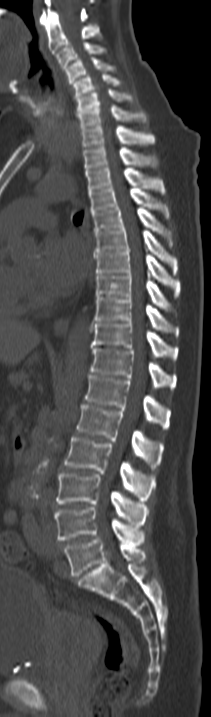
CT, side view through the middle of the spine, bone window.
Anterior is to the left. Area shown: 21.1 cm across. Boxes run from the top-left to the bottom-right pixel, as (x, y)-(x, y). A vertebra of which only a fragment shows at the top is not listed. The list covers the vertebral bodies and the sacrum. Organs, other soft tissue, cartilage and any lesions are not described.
C1: (39, 9)-(46, 23) (anterior arch). C2: (45, 9)-(68, 53) (body and dens). The C3 vertebra is at (58, 47)-(74, 63). The C4 vertebra is at (66, 63)-(83, 78). The C5 vertebra is at (75, 78)-(91, 94). C6: (78, 93)-(99, 110). C7: (80, 111)-(100, 125). The T1 vertebra is at (83, 129)-(103, 144). T2: (84, 150)-(105, 167). T3: (87, 171)-(108, 188). T4 at (90, 190)-(115, 209). T5 at (94, 210)-(122, 227). T6: (97, 231)-(127, 250). T7 at (98, 252)-(130, 272). T8: (97, 276)-(131, 296). T9 at (97, 299)-(131, 320). T10 at (95, 324)-(131, 345). The T11 vertebra is at (94, 349)-(133, 374). T12 at (87, 376)-(128, 405). L1: (78, 405)-(121, 437). The L2 vertebra is at (66, 438)-(110, 470). The L3 vertebra is at (59, 474)-(100, 500). The L4 vertebra is at (56, 507)-(97, 539). L5: (66, 540)-(105, 574). Sacrum and coccyx: (78, 561)-(166, 704).